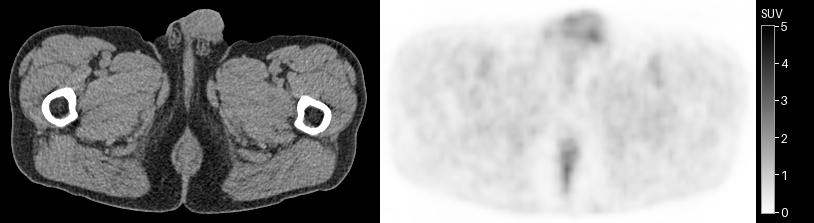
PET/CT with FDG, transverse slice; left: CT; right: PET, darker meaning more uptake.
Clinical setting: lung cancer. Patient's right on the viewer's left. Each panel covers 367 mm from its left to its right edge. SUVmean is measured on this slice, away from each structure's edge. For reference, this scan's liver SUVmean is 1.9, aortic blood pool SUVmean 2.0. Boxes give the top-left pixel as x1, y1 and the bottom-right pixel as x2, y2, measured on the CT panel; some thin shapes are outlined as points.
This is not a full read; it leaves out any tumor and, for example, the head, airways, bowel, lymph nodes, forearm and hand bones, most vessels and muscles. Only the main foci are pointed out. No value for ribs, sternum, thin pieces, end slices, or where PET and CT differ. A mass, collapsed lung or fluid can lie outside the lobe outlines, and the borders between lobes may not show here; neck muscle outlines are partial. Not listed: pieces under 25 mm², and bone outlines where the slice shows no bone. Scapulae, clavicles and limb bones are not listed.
Level of the upper thighs, below the pelvic bones.
Left gluteus maximus, x1=230 y1=142 x2=333 y2=191, SUVmean 0.5. The right gluteus maximus is at x1=39 y1=138 x2=142 y2=191, SUVmean 0.5.